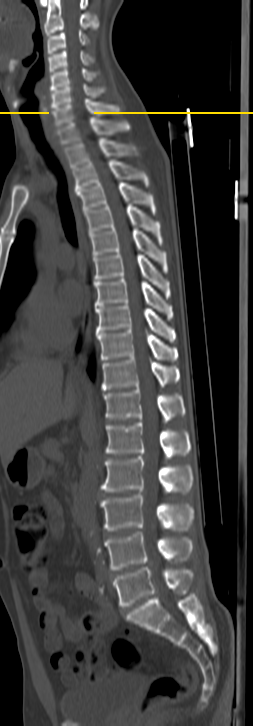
The yellow line on this side view shows where the following axial slice lies.
The line runs through the body of C7.
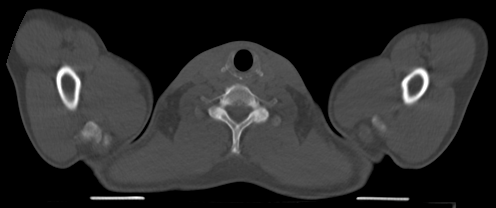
CT, axial slice, bone window.
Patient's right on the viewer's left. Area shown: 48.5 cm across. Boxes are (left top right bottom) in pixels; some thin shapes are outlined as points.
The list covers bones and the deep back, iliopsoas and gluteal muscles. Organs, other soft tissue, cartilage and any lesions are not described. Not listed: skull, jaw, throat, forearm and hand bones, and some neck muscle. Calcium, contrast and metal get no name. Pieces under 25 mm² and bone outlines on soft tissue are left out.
On this slice:
- C7: outline 236,84 248,88 262,101 277,99 272,106 266,107 268,116 265,120 252,121 240,131 238,153 230,150 233,141 229,125 209,113 210,107 219,106 219,99 208,103 201,100 201,96 215,98
- Part of T1: (273 116 278 123)
- Right clavicle: (103 135 109 145)
- Left humerus: (400 66 429 107)
- Right humerus: (56 64 81 112)
- Left scapula: (372 117 386 133)
- Right scapula: (79 122 101 142)
- Left paraspinal muscles (part): (243 128 270 156)
- Right paraspinal muscles (part): (195 122 227 154)